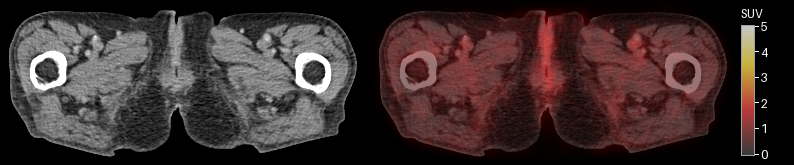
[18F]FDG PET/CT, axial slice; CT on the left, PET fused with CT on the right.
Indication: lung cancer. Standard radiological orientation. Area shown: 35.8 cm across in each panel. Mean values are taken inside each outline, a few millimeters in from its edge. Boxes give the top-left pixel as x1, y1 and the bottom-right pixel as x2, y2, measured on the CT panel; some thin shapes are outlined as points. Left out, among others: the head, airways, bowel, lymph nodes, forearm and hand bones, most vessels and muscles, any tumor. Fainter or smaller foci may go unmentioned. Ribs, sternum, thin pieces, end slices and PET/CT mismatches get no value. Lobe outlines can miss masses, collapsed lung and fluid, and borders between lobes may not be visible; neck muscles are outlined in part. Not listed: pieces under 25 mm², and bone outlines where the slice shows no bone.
Upper thighs.
Anatomy and uptake:
- Left gluteus maximus: x1=257 y1=99 x2=320 y2=140; SUVmean 0.5
- Right gluteus maximus: x1=35 y1=101 x2=106 y2=145; SUVmean 0.6
- Left femur: x1=295 y1=52 x2=330 y2=93; SUVmean 0.6
- Right femur: x1=30 y1=51 x2=66 y2=90; SUVmean 0.6